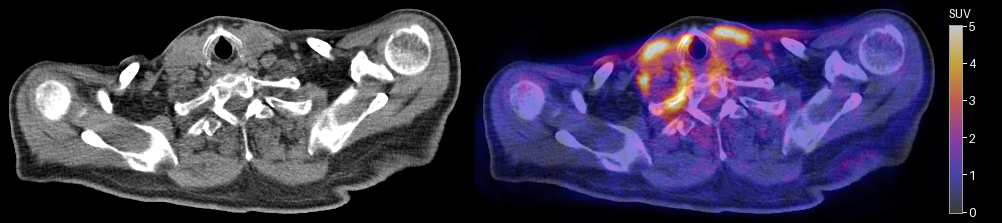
FDG PET/CT, axial slice; CT on the left, PET fused with CT on the right.
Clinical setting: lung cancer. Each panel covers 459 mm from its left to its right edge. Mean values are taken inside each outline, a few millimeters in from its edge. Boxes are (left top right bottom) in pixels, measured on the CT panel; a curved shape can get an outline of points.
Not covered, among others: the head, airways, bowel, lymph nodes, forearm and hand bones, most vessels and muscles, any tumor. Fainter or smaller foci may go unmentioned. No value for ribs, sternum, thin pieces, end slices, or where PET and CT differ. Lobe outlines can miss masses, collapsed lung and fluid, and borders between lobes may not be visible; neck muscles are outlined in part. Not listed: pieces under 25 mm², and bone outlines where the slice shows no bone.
Level of the thoracic inlet.
Anatomy and uptake:
Left deep back muscles: (251 120 279 158); SUVmean 1.1
Right deep back muscles: (208 126 241 159); SUVmean 1.4
Left clavicle: (308 39 331 58)
Right clavicle: (118 64 137 90)
Left humerus: (385 25 429 75); SUVmean 1.1
Right humerus: (36 80 70 120); SUVmean 1.2
Left scapula: outline 361,52 370,62 384,65 392,77 382,79 363,75 355,97 334,117 341,118 344,123 351,121 365,111 378,94 385,94 387,100 358,124 345,143 333,150 311,137 312,125 323,110 356,82 351,66; SUVmean 1.2
Right scapula: outline 86,130 112,147 136,153 148,148 150,136 158,132 166,138 173,155 163,155 151,169 134,168 116,152 85,142 80,135 and (96 91 111 112) and (80 106 89 114); SUVmean 1.0
Vertebrae (parts of three levels): (216 74 230 85) and (211 79 253 124) and (251 99 273 118) and (245 105 255 118) and (205 119 219 135); SUVmean 2.0
Right ribs: (176 93 208 115) and (190 121 205 133)
Left ribs: (253 77 298 88) and (267 98 310 113)
Focal uptake in the lower neck, right of the midline, at (168 35 216 61): peak above SUV 5, the top of the scale. There is a focus of increased uptake in the lower neck, left of the midline (peak above SUV 5, the top of the scale), at (238 27 274 42). A focus of increased uptake lies in the lower neck, right of the midline, at (164 72 174 88); peak above SUV 5, the top of the scale. Focal uptake in the lower neck, right of the midline, next to the spine and a right rib, at (192 68 216 110): peak above SUV 5, the top of the scale.